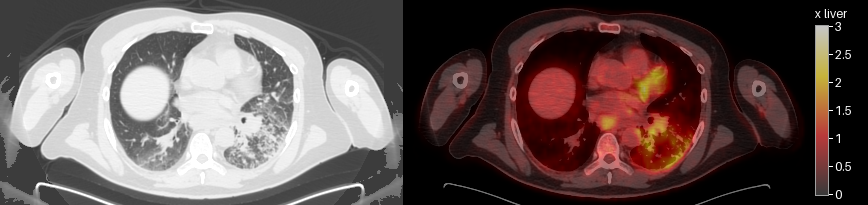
18F-FDG PET/CT, axial view (lung window); left: CT; right: fused PET/CT.
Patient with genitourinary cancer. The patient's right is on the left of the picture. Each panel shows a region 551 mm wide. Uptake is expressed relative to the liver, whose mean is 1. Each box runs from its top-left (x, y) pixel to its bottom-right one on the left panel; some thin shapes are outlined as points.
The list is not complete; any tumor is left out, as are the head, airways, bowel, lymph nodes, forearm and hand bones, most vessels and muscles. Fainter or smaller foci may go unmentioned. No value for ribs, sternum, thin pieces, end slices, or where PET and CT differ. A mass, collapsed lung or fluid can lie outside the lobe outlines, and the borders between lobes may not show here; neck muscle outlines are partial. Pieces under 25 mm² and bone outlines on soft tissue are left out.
Level of the lung bases and upper abdomen.
Liver (124, 72) to (164, 116): here 0.9 times the whole liver's mean. Left lower lobe at (262, 116) to (286, 150) and (224, 146) to (259, 167). The right lower lobe is at (111, 104) to (191, 171), mean uptake 0.5 times the liver's. Right middle lobe (110, 32) to (195, 113): mean uptake 0.3 times the liver's. Left upper lobe (233, 36) to (292, 128): mean uptake 0.3 times the liver's. Right upper lobe at (175, 32) to (205, 45). The myocardium is at (231, 72) to (256, 95), mean uptake 1.8 times the liver's. Left atrium, (188, 92) to (228, 121), mean uptake 1.0 times the liver's. The right atrium is at (181, 58) to (193, 81), mean uptake 0.7 times the liver's. Right ventricle, (215, 48) to (242, 75), mean uptake 0.8 times the liver's. The aorta is at (190, 60) to (219, 87) and (214, 128) to (232, 147), mean uptake 0.9 times the liver's. The left deep back muscles are at (206, 171) to (237, 185), mean uptake 0.4 times the liver's. The right deep back muscles are at (170, 168) to (198, 184), mean uptake 0.4 times the liver's. Left humerus, (345, 80) to (358, 96), mean uptake 0.2 times the liver's. The right humerus is at (46, 72) to (60, 88), mean uptake 0.2 times the liver's. Sternum: (191, 23) to (212, 32). Vertebrae (parts of two levels), outline (198, 133) (204, 133) (208, 138) (212, 145) (210, 158) (225, 168) (224, 174) (210, 166) (192, 166) (182, 174) (177, 172) (180, 166) (192, 158) (189, 147) and (200, 172) to (204, 182), mean uptake 1.0 times the liver's. Right ribs: (123, 39) to (136, 51) and (108, 62) to (115, 72) and (103, 87) to (108, 99) and (105, 119) to (116, 151). The left ribs are at (274, 47) to (284, 56) and (290, 64) to (296, 73) and (294, 90) to (299, 102) and (282, 121) to (296, 152).
There is a focus of increased uptake in the lower chest or upper abdomen, left of the midline (peak uptake 2.2 times the liver's mean), at (243, 130) to (246, 133). Focal uptake in the chest, left of the midline, next to the left lower lobe, at (235, 141) to (247, 157): peak uptake 2.0 times the liver's mean. Focal uptake in the chest, left of the midline, next to the left lower lobe, at (257, 128) to (283, 155): peak uptake 1.9 times the liver's mean. A focus of increased uptake lies in the chest, left of the midline, next to the left lower lobe, at (254, 157) to (261, 163); peak uptake 1.6 times the liver's mean.